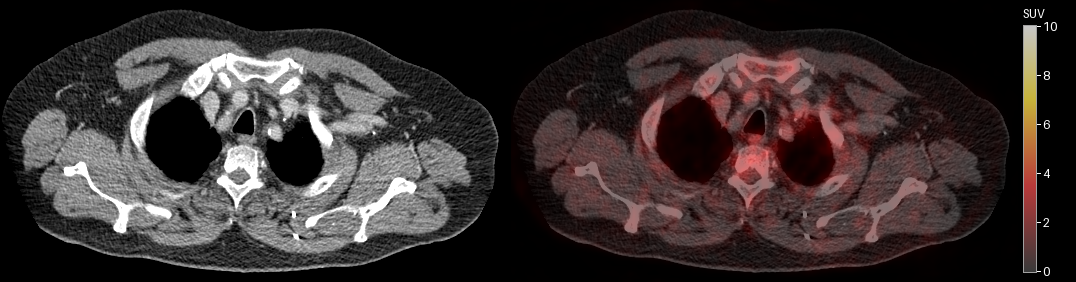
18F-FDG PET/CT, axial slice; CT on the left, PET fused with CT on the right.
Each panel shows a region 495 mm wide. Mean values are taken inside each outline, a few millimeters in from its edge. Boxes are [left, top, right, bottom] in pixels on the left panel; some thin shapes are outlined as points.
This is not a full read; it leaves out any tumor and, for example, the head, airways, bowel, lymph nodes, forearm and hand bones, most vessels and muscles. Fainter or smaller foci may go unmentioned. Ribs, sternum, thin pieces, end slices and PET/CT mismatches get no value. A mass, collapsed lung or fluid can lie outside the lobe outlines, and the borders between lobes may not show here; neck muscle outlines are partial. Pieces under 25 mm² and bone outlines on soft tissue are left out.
The slice passes through the thoracic inlet.
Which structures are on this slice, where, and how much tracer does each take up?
[{"structure": "left upper lobe", "location": "[269, 125, 320, 183]", "uptake": "SUVmean about 0.6"}, {"structure": "right upper lobe", "location": "[147, 100, 217, 180]", "uptake": "SUVmean about 0.4"}, {"structure": "left deep back muscles", "location": "[243, 191, 276, 224]", "uptake": "SUVmean about 0.8"}, {"structure": "right deep back muscles", "location": "[195, 187, 231, 221]", "uptake": "SUVmean about 0.8"}, {"structure": "left clavicle", "location": "[280, 76, 300, 93]"}, {"structure": "right clavicle", "location": "[218, 72, 230, 86]"}, {"structure": "left scapula", "location": "outline 397,177 412,182 414,190 394,195 384,208 371,216 365,225 364,240 354,238 361,224 358,213 354,216 320,217 314,225 307,226 308,218 317,212 341,205 353,207 375,202", "uptake": "SUVmean about 0.9"}, {"structure": "right scapula", "location": "outline 79,162 85,164 93,184 104,194 129,206 160,206 167,209 169,215 132,209 125,229 116,230 117,207 92,189 83,175 65,174 66,167", "uptake": "SUVmean about 1.1"}, {"structure": "sternum", "location": "[226, 54, 288, 81]"}, {"structure": "vertebra", "location": "[217, 145, 262, 206]", "uptake": "SUVmean about 2.4"}, {"structure": "right ribs", "location": "[180, 55, 226, 98] and [131, 100, 151, 150]"}, {"structure": "left ribs", "location": "[289, 60, 303, 73] and [311, 114, 331, 146] and [304, 176, 334, 195]"}]